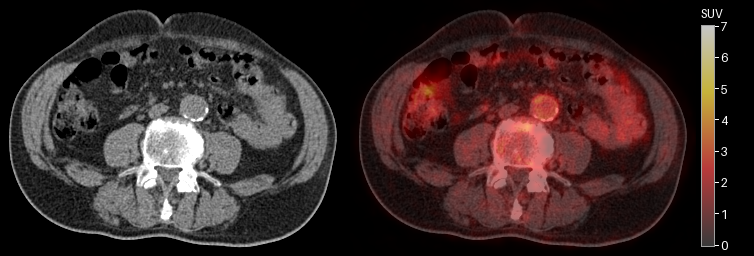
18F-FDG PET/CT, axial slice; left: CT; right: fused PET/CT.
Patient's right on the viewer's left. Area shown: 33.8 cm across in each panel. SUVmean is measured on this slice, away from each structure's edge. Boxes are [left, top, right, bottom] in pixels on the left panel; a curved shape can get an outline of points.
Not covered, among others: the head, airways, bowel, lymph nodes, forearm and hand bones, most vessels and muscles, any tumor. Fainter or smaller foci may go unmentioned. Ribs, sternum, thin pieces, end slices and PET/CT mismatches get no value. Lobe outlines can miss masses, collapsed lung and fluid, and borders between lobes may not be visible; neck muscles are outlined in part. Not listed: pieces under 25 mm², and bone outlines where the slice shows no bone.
Abdomen.
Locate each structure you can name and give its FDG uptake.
Aorta, [180, 95, 207, 120], mean SUV 2.6. The IVC is at [149, 104, 167, 117]. Left paraspinal muscles [175, 188, 234, 229]: mean SUV 0.9. Right paraspinal muscles, [97, 184, 159, 224], mean SUV 0.9. The left psoas muscle is at [206, 133, 239, 172], mean SUV 1.1. Right psoas muscle [106, 124, 141, 166]: mean SUV 1.3. The vertebrae (parts of two levels) are at [120, 121, 219, 190] and [145, 179, 154, 187] and [177, 181, 190, 190] and [162, 201, 171, 218], mean SUV 2.1.